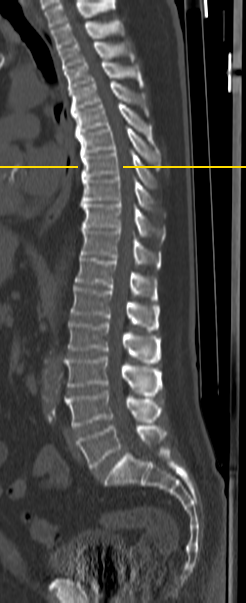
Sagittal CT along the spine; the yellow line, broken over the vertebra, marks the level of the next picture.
The line runs through the body of T8.
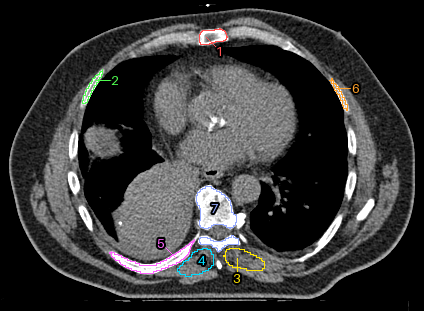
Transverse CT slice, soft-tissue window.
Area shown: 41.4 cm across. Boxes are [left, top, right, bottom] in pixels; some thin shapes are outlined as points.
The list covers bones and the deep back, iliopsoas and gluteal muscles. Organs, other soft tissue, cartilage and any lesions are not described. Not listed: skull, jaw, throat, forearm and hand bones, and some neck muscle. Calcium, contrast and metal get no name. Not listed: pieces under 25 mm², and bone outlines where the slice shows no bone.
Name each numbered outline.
1: sternum
2: right 5th rib
3: left deep back muscles
4: right deep back muscles
5: right 9th rib
6: left 5th rib
7: T8 vertebra
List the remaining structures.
Part of T7: [217, 261, 221, 267]
Left 4th rib: [285, 41, 298, 53]
Left 6th rib: [348, 128, 355, 153]
Left 7th rib: [346, 171, 355, 197]
Left 8th rib: [299, 215, 341, 260]
Right 6th rib: [69, 131, 76, 157]
Right 7th rib: [68, 171, 78, 193]
Right 8th rib: [79, 206, 91, 228]
Left scapula: [357, 200, 373, 219]